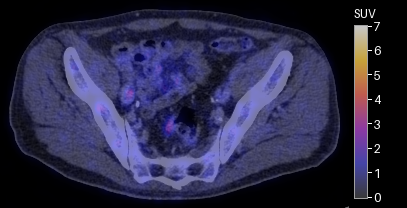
18F-FDG PET/CT, axial slice; fused image.
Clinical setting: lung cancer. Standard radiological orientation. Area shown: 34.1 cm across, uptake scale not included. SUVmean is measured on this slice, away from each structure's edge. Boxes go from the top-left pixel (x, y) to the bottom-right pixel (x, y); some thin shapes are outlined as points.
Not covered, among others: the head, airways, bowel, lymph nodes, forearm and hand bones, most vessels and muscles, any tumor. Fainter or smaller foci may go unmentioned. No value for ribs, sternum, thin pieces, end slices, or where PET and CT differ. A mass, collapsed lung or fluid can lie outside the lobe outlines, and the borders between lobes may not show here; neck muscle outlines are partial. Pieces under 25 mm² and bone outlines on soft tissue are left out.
The slice passes through the pelvis.
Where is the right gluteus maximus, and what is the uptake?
Outline (38, 126) (67, 131) (116, 160) (130, 173) (133, 184) (123, 184) (52, 152) (38, 139) (35, 132); mean SUV 0.5.
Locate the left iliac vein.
At (215, 91) to (227, 102).
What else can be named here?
Left gluteus medius: (251, 59) to (325, 141); mean SUV 0.6
Left iliac artery: (223, 86) to (230, 96)
Right iliac artery: (120, 82) to (130, 98)
Left iliopsoas muscle: (229, 39) to (287, 93); mean SUV 0.7
Sacrum: outline (126, 123) (136, 139) (140, 155) (148, 159) (185, 156) (199, 159) (211, 150) (219, 133) (216, 175) (211, 181) (192, 179) (180, 189) (159, 179) (137, 181) (129, 162); mean SUV 1.1
Right iliac bone: outline (68, 48) (76, 51) (85, 72) (110, 99) (124, 122) (127, 137) (127, 162) (124, 164) (95, 121) (91, 106) (69, 84) (64, 67) (64, 51); mean SUV 1.2
Left gluteus maximus: outline (288, 137) (313, 137) (316, 144) (307, 155) (263, 165) (222, 184) (217, 181) (223, 171) (252, 149); mean SUV 0.6
Right iliopsoas muscle: (65, 34) to (117, 95); mean SUV 0.7
Left iliac bone: outline (282, 51) (291, 54) (284, 85) (257, 111) (230, 156) (221, 161) (221, 133) (238, 100) (265, 76); mean SUV 1.1
Left paraspinal muscles: (191, 183) to (197, 189)
Left gluteus minimus: outline (303, 54) (311, 57) (311, 62) (302, 84) (288, 101) (262, 115) (263, 106) (282, 92) (291, 78) (295, 60); mean SUV 0.6
Right iliac vein: (123, 91) to (133, 102)
Right gluteus minimus: outline (49, 46) (59, 51) (63, 76) (87, 103) (90, 115) (84, 115) (74, 107) (52, 81) (48, 67); mean SUV 0.5
Right paraspinal muscles: (152, 182) to (167, 187)
Right gluteus medius: outline (35, 51) (42, 56) (43, 72) (51, 90) (61, 102) (99, 129) (102, 134) (100, 141) (92, 141) (74, 128) (38, 121) (32, 115) (26, 99) (26, 71) (29, 57); mean SUV 0.6